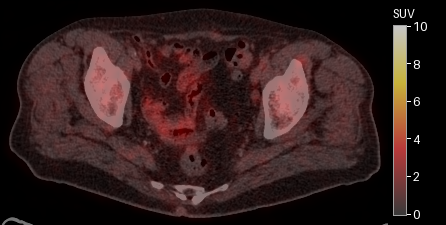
18F-FDG PET/CT, axial slice; PET fused with CT.
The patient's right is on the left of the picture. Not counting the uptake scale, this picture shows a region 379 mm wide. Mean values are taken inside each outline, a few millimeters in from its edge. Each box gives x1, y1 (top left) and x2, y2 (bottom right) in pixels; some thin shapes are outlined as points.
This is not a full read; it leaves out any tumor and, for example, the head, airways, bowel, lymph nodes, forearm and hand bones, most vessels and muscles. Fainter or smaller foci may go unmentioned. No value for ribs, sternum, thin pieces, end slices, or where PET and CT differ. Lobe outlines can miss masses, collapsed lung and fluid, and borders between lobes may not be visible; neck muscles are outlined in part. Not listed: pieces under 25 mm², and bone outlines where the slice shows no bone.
Pelvic level.
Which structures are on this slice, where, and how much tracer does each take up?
| Structure | Location | Uptake |
|---|---|---|
| left external iliac artery | x1=260 y1=55 x2=268 y2=66 | - |
| right external iliac artery | x1=128 y1=47 x2=136 y2=56 | - |
| left external iliac or femoral vein | x1=251 y1=66 x2=261 y2=82 | - |
| right external iliac vein | x1=132 y1=57 x2=141 y2=70 | - |
| left gluteus maximus | x1=234 y1=144 x2=354 y2=191 | SUVmean 0.6 |
| right gluteus maximus | outline 38,123 55,134 88,141 124,158 144,175 151,190 138,190 120,177 80,160 43,153 32,137 | SUVmean 0.7 |
| left gluteus medius | x1=300 y1=80 x2=359 y2=145 | SUVmean 0.9 |
| right gluteus medius | x1=28 y1=63 x2=73 y2=131 | SUVmean 0.9 |
| left gluteus minimus | outline 320,69 327,71 331,80 327,106 305,130 292,134 311,106 315,75 | SUVmean 0.7 |
| right gluteus minimus | x1=63 y1=57 x2=96 y2=119 | SUVmean 0.9 |
| left iliopsoas | x1=263 y1=43 x2=321 y2=77 | SUVmean 0.9 |
| right iliopsoas | x1=78 y1=32 x2=130 y2=71 | SUVmean 0.9 |
| left ilium and acetabulum | x1=263 y1=60 x2=308 y2=137 | SUVmean 1.5 |
| right ilium and acetabulum | x1=85 y1=47 x2=128 y2=126 | SUVmean 1.7 |
| sacrum | x1=172 y1=184 x2=227 y2=203 and x1=152 y1=181 x2=162 y2=188 | SUVmean 0.7 |